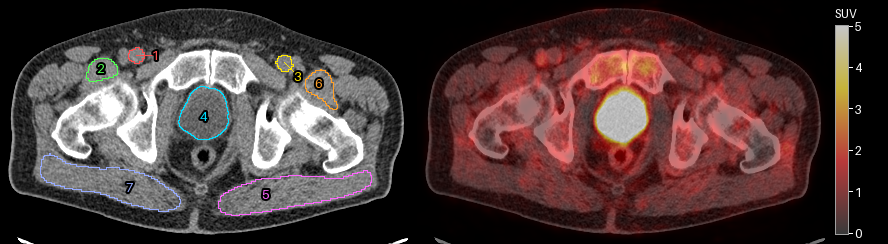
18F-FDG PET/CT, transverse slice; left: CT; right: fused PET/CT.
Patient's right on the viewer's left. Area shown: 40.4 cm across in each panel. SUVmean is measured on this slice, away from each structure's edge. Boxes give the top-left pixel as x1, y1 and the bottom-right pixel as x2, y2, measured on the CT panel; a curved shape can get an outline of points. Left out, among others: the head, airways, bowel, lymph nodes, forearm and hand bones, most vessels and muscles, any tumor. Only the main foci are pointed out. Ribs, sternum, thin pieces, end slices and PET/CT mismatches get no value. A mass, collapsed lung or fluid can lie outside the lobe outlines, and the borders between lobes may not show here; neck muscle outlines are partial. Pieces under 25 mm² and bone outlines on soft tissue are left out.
Pelvis.
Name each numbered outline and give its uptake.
1: right femoral vein
2: right iliopsoas, SUVmean 0.9
3: left femoral vein, SUVmean 1.6
4: urinary bladder, peak above SUV 5, the top of the scale
5: left gluteus maximus, SUVmean 0.7
6: left iliopsoas, SUVmean 0.9
7: right gluteus maximus, SUVmean 0.7
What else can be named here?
Right femoral artery: x1=120 y1=49 x2=127 y2=63
Left ischium: x1=252 y1=102 x2=290 y2=168; SUVmean 1.3
Left pubic bone: x1=211 y1=52 x2=254 y2=92; SUVmean 2.0
Right acetabulum, ischium and pubic bone: outline 195,50 208,52 208,77 182,89 169,88 164,78 154,86 156,157 151,163 145,162 124,143 117,130 124,122 148,109 143,86 150,84 178,55; SUVmean 1.6
Left femur: x1=278 y1=93 x2=363 y2=173; SUVmean 0.7
Right femur: x1=52 y1=81 x2=137 y2=157; SUVmean 0.8